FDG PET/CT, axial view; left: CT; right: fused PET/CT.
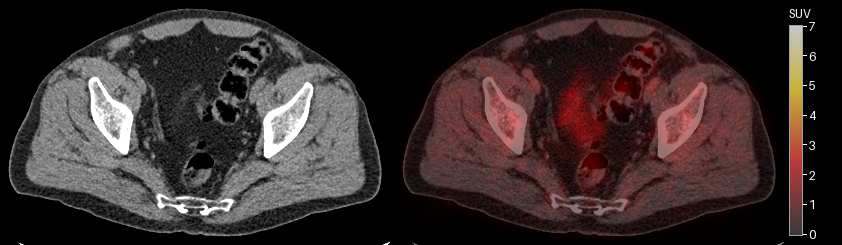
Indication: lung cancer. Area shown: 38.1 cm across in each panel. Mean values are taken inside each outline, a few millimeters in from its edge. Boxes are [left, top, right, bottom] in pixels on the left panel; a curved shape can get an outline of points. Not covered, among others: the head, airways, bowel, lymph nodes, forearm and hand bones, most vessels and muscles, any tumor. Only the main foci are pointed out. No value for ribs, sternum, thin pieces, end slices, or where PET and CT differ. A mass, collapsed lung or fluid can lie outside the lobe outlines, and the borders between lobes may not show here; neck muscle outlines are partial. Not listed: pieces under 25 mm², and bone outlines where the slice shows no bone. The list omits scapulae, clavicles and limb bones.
The slice passes through the pelvis.
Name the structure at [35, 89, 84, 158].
Right gluteus medius, SUVmean 0.8.
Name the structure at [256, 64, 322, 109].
Left iliopsoas, SUVmean 0.8.
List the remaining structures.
Left iliac artery: [256, 77, 267, 85]
Left gluteus minimus: outline 318,89 330,89 326,121 301,150 293,150 298,134 310,125; SUVmean 1.0
Left gluteus medius: [281, 93, 355, 171]; SUVmean 0.8
Right iliac artery: [128, 68, 138, 78]
Left gluteus maximus: [235, 159, 363, 217]; SUVmean 0.5
Right gluteus maximus: outline 35,147 43,147 48,155 64,159 65,164 84,164 94,172 109,172 110,176 122,176 123,180 138,184 138,188 147,193 147,200 151,201 151,217 139,217 134,208 114,204 113,200 102,200 93,192 35,183 31,172 27,171; SUVmean 0.5
Right iliopsoas: [81, 60, 138, 104]; SUVmean 0.9
Right hip bone: [88, 77, 131, 153]; SUVmean 1.4
Right gluteus minimus: outline 69,80 76,80 80,85 84,117 89,118 89,125 105,139 105,146 90,142 73,125 69,105 65,104 65,85; SUVmean 1.0
Right iliac vein: [136, 77, 145, 93]
Left iliac vein: [249, 85, 261, 102]
Left hip bone: [263, 83, 313, 156]; SUVmean 1.4
Sacrum: [157, 194, 233, 215]; SUVmean 0.5